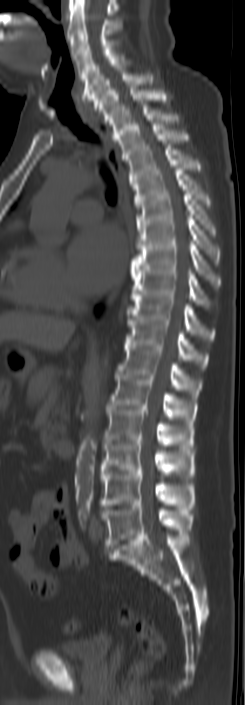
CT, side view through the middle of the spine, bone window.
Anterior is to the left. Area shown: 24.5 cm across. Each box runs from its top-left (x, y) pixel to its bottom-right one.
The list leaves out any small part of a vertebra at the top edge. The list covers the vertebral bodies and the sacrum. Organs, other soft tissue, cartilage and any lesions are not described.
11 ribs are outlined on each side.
Levels are numbered from the top of the neck down, with 7 cervical, then 12 thoracic (whether or not they carry ribs), then lumbar. Counted this way, this spine has four lumbar vertebrae, the last being L4. Such a spine can be numbered in other ways too.
Vertebral bodies, top to bottom:
C2: (67, 0) to (86, 39) (cut by the top edge)
C3: (70, 35) to (87, 54)
C4: (77, 55) to (93, 71)
C5: (84, 68) to (100, 89)
C6: (88, 83) to (112, 101)
C7: (101, 98) to (120, 119)
T1: (113, 113) to (135, 134)
T2: (118, 130) to (143, 151)
T3: (128, 150) to (154, 174)
T4: (132, 173) to (163, 194)
T5: (140, 195) to (171, 219)
T6: (138, 220) to (172, 244)
T7: (137, 245) to (176, 269)
T8: (134, 270) to (176, 294)
T9: (130, 295) to (172, 319)
T10: (127, 320) to (165, 345)
T11: (123, 350) to (160, 374)
T12: (114, 380) to (150, 404)
L1: (106, 410) to (143, 439)
L2: (103, 445) to (140, 469)
L3: (104, 475) to (141, 504)
L4: (106, 505) to (142, 544)
Sacrum and coccyx: (111, 530) to (208, 689)